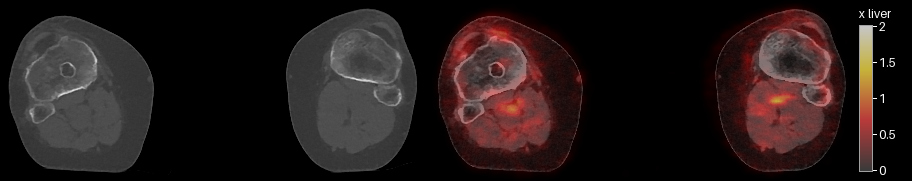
18F-FDG PET/CT, axial view (bone window); left: CT; right: fused PET/CT.
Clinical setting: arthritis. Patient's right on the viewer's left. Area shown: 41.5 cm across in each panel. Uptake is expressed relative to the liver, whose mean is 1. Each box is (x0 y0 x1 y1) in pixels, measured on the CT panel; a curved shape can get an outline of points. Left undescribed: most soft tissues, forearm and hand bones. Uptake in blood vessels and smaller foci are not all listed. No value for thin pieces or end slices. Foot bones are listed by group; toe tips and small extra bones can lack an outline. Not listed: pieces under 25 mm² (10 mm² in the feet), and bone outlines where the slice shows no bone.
At or near the knees.
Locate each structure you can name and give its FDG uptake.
The left fibula is at (375 83 401 105), mean uptake 0.3 times the liver's. The right fibula is at (27 101 54 122), mean uptake 0.2 times the liver's. Left tibia, (330 29 401 85), mean uptake 0.1 times the liver's. Right tibia, (24 37 97 102), mean uptake 0.2 times the liver's.